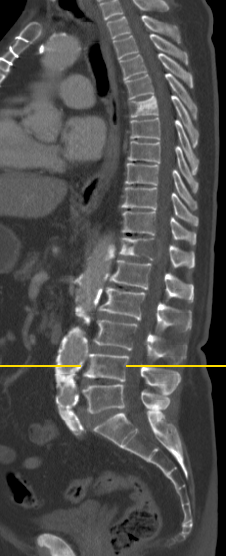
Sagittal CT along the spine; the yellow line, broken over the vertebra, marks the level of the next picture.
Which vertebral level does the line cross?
The slice is at L4.
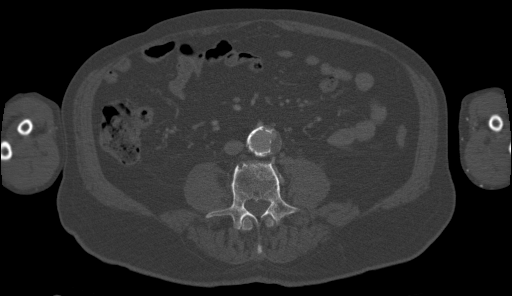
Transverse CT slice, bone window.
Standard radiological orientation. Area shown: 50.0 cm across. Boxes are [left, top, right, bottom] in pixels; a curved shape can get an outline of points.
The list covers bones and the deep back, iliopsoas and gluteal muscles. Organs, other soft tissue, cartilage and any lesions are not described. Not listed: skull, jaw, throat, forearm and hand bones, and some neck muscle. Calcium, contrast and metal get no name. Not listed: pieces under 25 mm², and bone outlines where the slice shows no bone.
Labeled structures:
- Part of L3: [241, 218, 253, 230] and [264, 218, 273, 227] and [257, 245, 262, 253]
- L4: [206, 163, 299, 228]
- Left paraspinal muscles: [266, 217, 325, 262]
- Right paraspinal muscles: [191, 221, 253, 262]
- Left psoas muscle: [284, 158, 327, 205]
- Right psoas muscle: [186, 163, 223, 210]